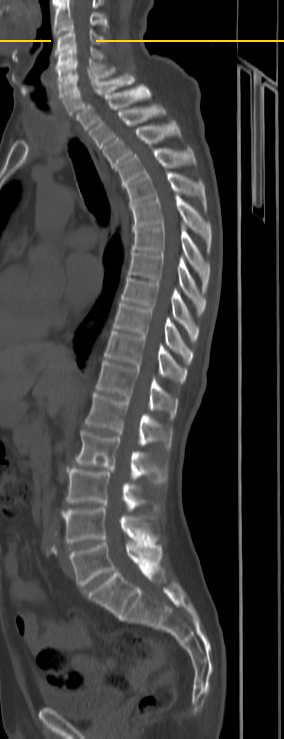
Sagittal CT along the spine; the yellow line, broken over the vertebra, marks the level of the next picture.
The slice is at C3.
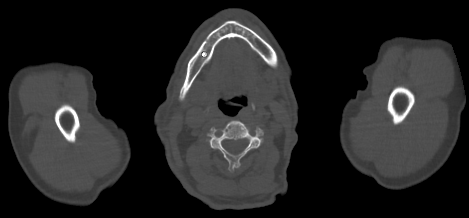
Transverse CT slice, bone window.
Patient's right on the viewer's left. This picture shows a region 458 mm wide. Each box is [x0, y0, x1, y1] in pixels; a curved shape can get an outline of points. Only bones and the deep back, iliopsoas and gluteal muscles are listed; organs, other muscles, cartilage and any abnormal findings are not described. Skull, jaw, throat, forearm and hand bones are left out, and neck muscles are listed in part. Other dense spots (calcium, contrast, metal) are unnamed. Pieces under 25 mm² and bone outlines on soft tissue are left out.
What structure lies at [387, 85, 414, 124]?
Left humerus.
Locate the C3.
Outline 233,121 242,123 251,136 255,135 257,127 263,133 259,145 248,150 239,159 239,165 230,170 222,152 210,146 208,134 214,128 214,135 219,137 223,133 221,130.
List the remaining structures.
Right humerus: [54, 103, 79, 142]